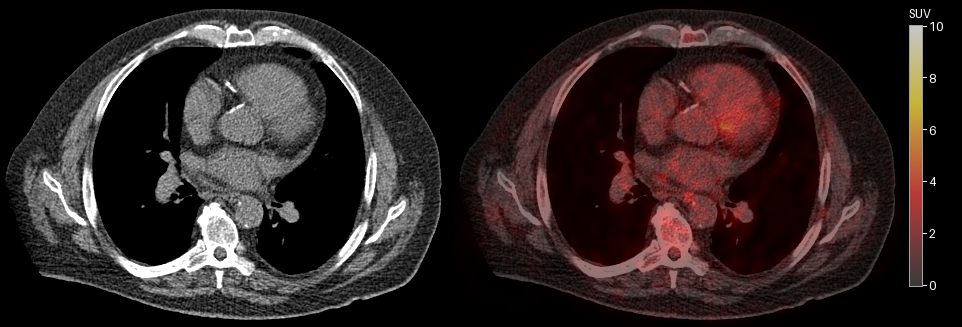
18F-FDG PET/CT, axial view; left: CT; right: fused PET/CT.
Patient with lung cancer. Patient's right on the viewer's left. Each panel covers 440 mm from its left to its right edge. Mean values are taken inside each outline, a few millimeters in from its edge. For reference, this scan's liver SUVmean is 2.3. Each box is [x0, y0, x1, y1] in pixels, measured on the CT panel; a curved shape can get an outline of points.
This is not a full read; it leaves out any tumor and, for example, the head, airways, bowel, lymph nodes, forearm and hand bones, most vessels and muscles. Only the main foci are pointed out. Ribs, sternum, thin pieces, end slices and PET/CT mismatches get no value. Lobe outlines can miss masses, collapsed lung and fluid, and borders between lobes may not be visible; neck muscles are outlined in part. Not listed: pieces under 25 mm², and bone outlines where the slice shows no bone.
The slice passes through the chest.
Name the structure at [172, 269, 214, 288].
Right paraspinal muscles, mean SUV 0.8.
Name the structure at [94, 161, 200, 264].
Lower lobe of the right lung, mean SUV 0.5, well below the liver.
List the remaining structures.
Left ribs: outline 330,58 336,62 351,86 356,90 359,96 360,111 358,111 357,104 345,84 327,63 and [365, 155, 374, 204] and outline 365,224 364,234 353,251 344,261 335,266 340,258 338,255 355,230
Left atrium: [206, 149, 267, 184]; mean SUV 1.8, below the liver
Right ribs: outline 143,53 136,66 117,85 102,115 97,117 98,107 107,87 127,64 and [83, 169, 96, 226] and outline 200,240 203,248 198,253 183,267 165,274 141,277 129,271 120,260 122,258 141,267 162,266 192,250
Sternum: [223, 26, 255, 46]
Left scapula: outline 403,201 403,210 385,225 376,239 368,241 385,221 389,210
Right atrium: [183, 84, 220, 138]; mean SUV 1.6, below the liver
Lower lobe of the left lung: [257, 178, 362, 274]; mean SUV 0.6, well below the liver
Heart muscle: [263, 99, 319, 146]; mean SUV 2.7, above the liver
Right scapula: outline 45,172 58,182 67,206 84,223 78,222 67,212 59,195 45,183
Aorta: [218, 110, 254, 141] and [235, 196, 263, 228]; mean SUV 1.8, below the liver
Pulmonary artery: [286, 207, 296, 220]
Right ventricle: [226, 64, 307, 117]; mean SUV 2.0, similar to the liver
Middle lobe of the right lung: [94, 48, 219, 180]; mean SUV 0.5, well below the liver
Upper lobe of the left lung: [277, 64, 364, 198] and [286, 48, 308, 57]; mean SUV 0.6, well below the liver
Vertebrae (parts of two levels): [184, 213, 253, 274] and [215, 270, 222, 286]; mean SUV 2.5
Left paraspinal muscles: [224, 270, 265, 291]; mean SUV 0.8